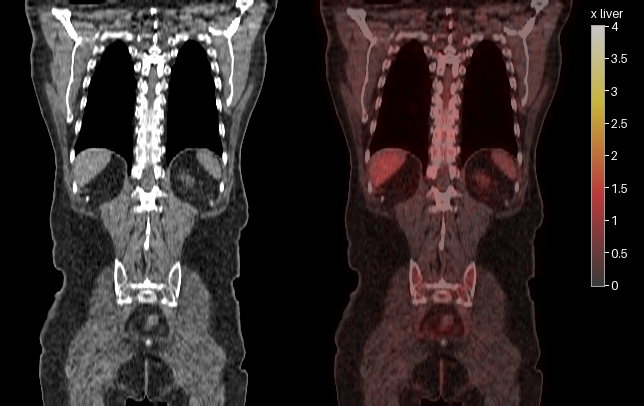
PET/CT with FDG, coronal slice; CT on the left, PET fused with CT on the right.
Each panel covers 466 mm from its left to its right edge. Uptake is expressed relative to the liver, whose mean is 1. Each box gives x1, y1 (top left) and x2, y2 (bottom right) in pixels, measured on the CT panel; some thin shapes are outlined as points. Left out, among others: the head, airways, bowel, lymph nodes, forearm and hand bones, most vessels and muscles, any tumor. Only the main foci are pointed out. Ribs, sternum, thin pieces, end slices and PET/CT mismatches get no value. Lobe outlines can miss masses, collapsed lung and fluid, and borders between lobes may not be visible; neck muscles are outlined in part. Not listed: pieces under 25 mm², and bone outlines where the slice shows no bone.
The plane lies in the back part of the trunk.
Left kidney: x1=186 y1=178 x2=191 y2=183. Liver x1=75 y1=147 x2=110 y2=186: here 1.0 times the whole liver's mean. Left lower lobe x1=167 y1=44 x2=220 y2=161: mean uptake 0.1 times the liver's. Right lower lobe, x1=75 y1=56 x2=135 y2=171, mean uptake 0.2 times the liver's. The right upper lobe is at x1=102 y1=44 x2=127 y2=65. Spleen, x1=197 y1=150 x2=220 y2=180, mean uptake 0.7 times the liver's. The left deep back muscles are at x1=150 y1=200 x2=189 y2=283 and x1=158 y1=16 x2=175 y2=49, mean uptake 0.3 times the liver's. Right deep back muscles x1=104 y1=206 x2=145 y2=283 and x1=133 y1=16 x2=152 y2=49: mean uptake 0.3 times the liver's. The left gluteus maximus is at x1=161 y1=269 x2=223 y2=405, mean uptake 0.2 times the liver's. Right gluteus maximus, x1=67 y1=269 x2=129 y2=405, mean uptake 0.3 times the liver's. The left ilium is at x1=169 y1=262 x2=180 y2=296, mean uptake 0.7 times the liver's. The right ilium is at x1=114 y1=259 x2=126 y2=293, mean uptake 0.7 times the liver's. Sacrum and coccyx x1=118 y1=278 x2=175 y2=305 and x1=147 y1=340 x2=149 y2=346: mean uptake 0.6 times the liver's. Left scapula outline 234,19 239,19 239,21 230,41 233,56 232,93 231,102 227,105 226,100 229,99 231,90 229,78 232,68 229,44 227,37 223,33 213,36 210,31 225,31 and x1=237 y1=0 x2=252 y2=11: mean uptake 0.3 times the liver's. The right scapula is at outline 53,9 67,9 70,24 79,37 86,37 87,41 91,41 92,37 97,34 94,43 80,43 74,50 72,80 67,100 72,116 71,121 67,121 66,94 70,80 75,41 67,33 65,25 62,24 60,19 53,15, mean uptake 0.3 times the liver's. Vertebrae (parts of 15 levels), x1=151 y1=9 x2=155 y2=15 and x1=154 y1=22 x2=156 y2=27 and x1=153 y1=34 x2=156 y2=43 and x1=137 y1=37 x2=140 y2=40 and x1=168 y1=37 x2=173 y2=46 and x1=149 y1=47 x2=160 y2=55 and x1=138 y1=53 x2=169 y2=65 and x1=142 y1=66 x2=149 y2=74 and x1=158 y1=66 x2=162 y2=77 and x1=142 y1=81 x2=146 y2=96 and x1=155 y1=84 x2=160 y2=99 and x1=140 y1=97 x2=147 y2=111 and x1=152 y1=100 x2=160 y2=111 and x1=139 y1=112 x2=159 y2=127 and x1=136 y1=128 x2=160 y2=146 and x1=136 y1=147 x2=160 y2=161 and x1=134 y1=166 x2=143 y2=177 and x1=154 y1=166 x2=160 y2=177 and x1=132 y1=184 x2=165 y2=211 and x1=134 y1=206 x2=138 y2=211 and x1=159 y1=206 x2=162 y2=211 and x1=146 y1=219 x2=149 y2=233 and x1=144 y1=237 x2=148 y2=249, mean uptake 0.8 times the liver's. The right ribs are at x1=101 y1=31 x2=131 y2=40 and x1=94 y1=47 x2=103 y2=52 and x1=129 y1=47 x2=137 y2=55 and x1=87 y1=59 x2=94 y2=71 and x1=135 y1=62 x2=140 y2=71 and x1=83 y1=78 x2=89 y2=86 and x1=138 y1=78 x2=142 y2=90 and x1=137 y1=94 x2=140 y2=105 and x1=81 y1=97 x2=85 y2=108 and x1=136 y1=109 x2=138 y2=118 and x1=75 y1=122 x2=80 y2=133 and x1=70 y1=150 x2=73 y2=161 and x1=73 y1=181 x2=75 y2=193. Left ribs at x1=175 y1=34 x2=187 y2=43 and x1=199 y1=34 x2=209 y2=43 and x1=171 y1=50 x2=176 y2=55 and x1=207 y1=50 x2=215 y2=55 and x1=212 y1=62 x2=218 y2=71 and x1=164 y1=66 x2=170 y2=74 and x1=162 y1=78 x2=167 y2=90 and x1=215 y1=78 x2=220 y2=90 and x1=161 y1=94 x2=164 y2=102 and x1=216 y1=100 x2=220 y2=111 and x1=160 y1=109 x2=162 y2=118 and x1=219 y1=125 x2=223 y2=136 and x1=160 y1=125 x2=162 y2=133 and x1=162 y1=147 x2=163 y2=152 and x1=223 y1=153 x2=226 y2=165 and x1=161 y1=169 x2=164 y2=177 and x1=221 y1=181 x2=223 y2=190.